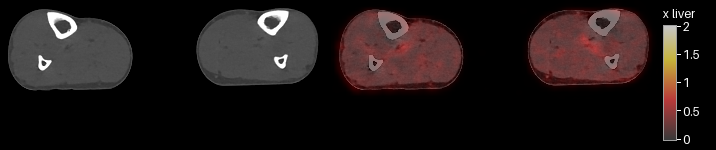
18F-FDG PET/CT, axial view (bone window); CT on the left, PET fused with CT on the right.
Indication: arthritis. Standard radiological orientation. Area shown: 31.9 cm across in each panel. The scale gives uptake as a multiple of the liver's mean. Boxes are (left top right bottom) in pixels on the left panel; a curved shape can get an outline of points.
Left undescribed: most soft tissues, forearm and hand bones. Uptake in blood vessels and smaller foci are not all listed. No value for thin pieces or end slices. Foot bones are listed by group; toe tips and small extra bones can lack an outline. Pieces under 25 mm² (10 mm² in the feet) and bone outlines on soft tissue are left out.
The slice passes through the lower legs.
Outlined structures:
- Left fibula: (274 54 288 68)
- Right fibula: (37 55 51 70)
- Left tibia: (257 9 289 36); about 0.1 x liver
- Right tibia: (46 11 76 39); about 0.1 x liver